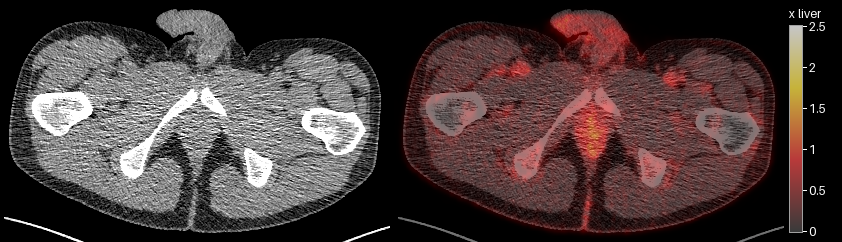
PET/CT with FDG, transverse slice; left: CT; right: fused PET/CT.
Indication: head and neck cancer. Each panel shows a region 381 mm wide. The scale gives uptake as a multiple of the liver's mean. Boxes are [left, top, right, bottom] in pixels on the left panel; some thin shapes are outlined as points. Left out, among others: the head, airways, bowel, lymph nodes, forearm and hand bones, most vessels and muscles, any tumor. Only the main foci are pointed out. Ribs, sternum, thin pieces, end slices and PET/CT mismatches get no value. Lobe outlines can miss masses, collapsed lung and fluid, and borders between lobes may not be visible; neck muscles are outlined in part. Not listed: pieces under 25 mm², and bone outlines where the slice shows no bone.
The slice passes through the pelvis.
| Structure | Location | Uptake |
|---|---|---|
| left gluteus maximus | [213, 156, 348, 215] | mean uptake 0.2 times the liver's |
| right gluteus maximus | [35, 136, 179, 209] | mean uptake 0.2 times the liver's |
| left iliopsoas | [289, 83, 314, 105] | mean uptake 0.3 times the liver's |
| right iliopsoas | [86, 74, 108, 95] | mean uptake 0.2 times the liver's |
| left ischium | [244, 148, 271, 186] | mean uptake 0.5 times the liver's |
| left pubic bone | [201, 84, 227, 121] | mean uptake 0.6 times the liver's |
| right ischium and pubic bone | outline 192,88 197,94 195,100 167,121 152,138 141,174 133,178 127,176 121,169 121,155 149,137 169,109 | mean uptake 0.5 times the liver's |
| left femur | [301, 107, 364, 155] | mean uptake 0.1 times the liver's |
| right femur | [31, 92, 92, 135] | mean uptake 0.2 times the liver's |